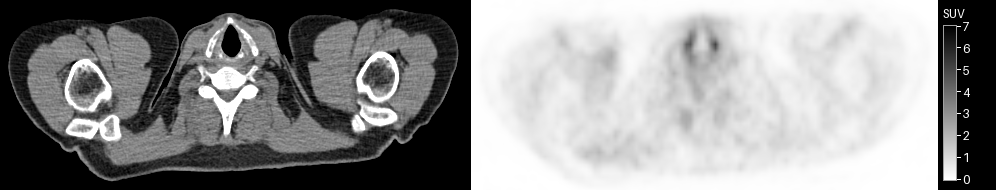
FDG PET/CT, transverse slice; CT on the left, PET in inverted gray scale on the right.
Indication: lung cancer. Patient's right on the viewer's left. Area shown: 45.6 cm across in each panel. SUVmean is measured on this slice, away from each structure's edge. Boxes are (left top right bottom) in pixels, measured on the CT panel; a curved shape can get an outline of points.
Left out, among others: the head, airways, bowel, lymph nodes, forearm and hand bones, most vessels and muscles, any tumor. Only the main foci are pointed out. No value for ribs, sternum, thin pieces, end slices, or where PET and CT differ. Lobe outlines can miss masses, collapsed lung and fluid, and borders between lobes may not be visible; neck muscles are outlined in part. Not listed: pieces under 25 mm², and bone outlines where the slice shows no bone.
The slice passes through the lower neck.
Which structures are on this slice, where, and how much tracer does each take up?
Left deep back muscles (part), (236 105 265 138), SUVmean about 1.3. Right deep back muscles (part) (189 105 219 137): SUVmean about 1.3. The left clavicle is at (352 116 364 130). The right clavicle is at (100 115 120 140), SUVmean about 0.8. Left humerus (356 51 398 104): SUVmean about 0.5. Right humerus (65 59 111 113): SUVmean about 0.7. Left scapula, (361 101 396 125), SUVmean about 0.6. Right scapula (67 114 104 138): SUVmean about 0.5. Cervical vertebrae (parts of two levels) (198 67 257 87) and outline 201,85 212,88 224,102 231,102 247,85 254,85 257,92 240,98 232,113 229,132 224,135 223,113 214,97 200,94 198,90 and (244 95 254 98): SUVmean about 1.8.